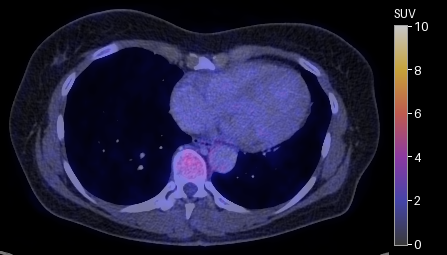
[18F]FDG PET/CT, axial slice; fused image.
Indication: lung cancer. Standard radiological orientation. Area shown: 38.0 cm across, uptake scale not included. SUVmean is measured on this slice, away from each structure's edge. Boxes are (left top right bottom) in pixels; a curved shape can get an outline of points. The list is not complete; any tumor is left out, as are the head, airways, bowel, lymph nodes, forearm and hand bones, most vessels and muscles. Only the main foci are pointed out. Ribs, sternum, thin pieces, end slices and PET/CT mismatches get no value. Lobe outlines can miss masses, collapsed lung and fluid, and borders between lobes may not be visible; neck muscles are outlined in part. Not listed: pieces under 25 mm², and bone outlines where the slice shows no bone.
Chest.
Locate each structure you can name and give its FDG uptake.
[{"structure": "left lower lobe", "location": "(213 127 326 208)", "uptake": "SUVmean 0.6"}, {"structure": "right lower lobe", "location": "(65 72 190 203)", "uptake": "SUVmean 0.5"}, {"structure": "right middle lobe", "location": "(85 49 181 112)", "uptake": "SUVmean 0.5"}, {"structure": "left upper lobe", "location": "(302 70 330 129)"}, {"structure": "myocardium", "location": "outline 277,69 293,70 304,79 310,93 309,112 292,137 270,148 253,148 243,139 270,138 291,125 300,108 299,87 292,78 282,75 239,103 229,115 226,115 225,104 237,90", "uptake": "SUVmean 1.4"}, {"structure": "left atrium", "location": "(226 121 242 138)"}, {"structure": "right atrium", "location": "(170 79 222 131)", "uptake": "SUVmean 1.8"}, {"structure": "left ventricle", "location": "(230 76 299 138)", "uptake": "SUVmean 1.7"}, {"structure": "right ventricle", "location": "(194 59 279 105)", "uptake": "SUVmean 1.7"}, {"structure": "aorta", "location": "(210 146 236 172)", "uptake": "SUVmean 2.0"}, {"structure": "left deep back muscles", "location": "(193 204 244 231)", "uptake": "SUVmean 1.0"}, {"structure": "right deep back muscles", "location": "(139 204 184 232)", "uptake": "SUVmean 1.1"}, {"structure": "sternum", "location": "(195 56 214 68)"}, {"structure": "vertebrae (parts of two levels)", "location": "(162 150 205 209) and (185 203 193 217)", "uptake": "SUVmean 3.2"}, {"structure": "right ribs", "location": "(93 46 115 58) and (62 75 73 95) and (57 116 64 140) and (65 163 93 202) and outline 171,181 174,183 173,189 157,206 139,211 125,209 154,198"}, {"structure": "left ribs", "location": "(300 59 319 75) and (330 93 336 112) and (322 135 329 157) and (276 178 313 212) and outline 207,181 211,183 221,196 242,209 228,209 220,206 206,188"}]